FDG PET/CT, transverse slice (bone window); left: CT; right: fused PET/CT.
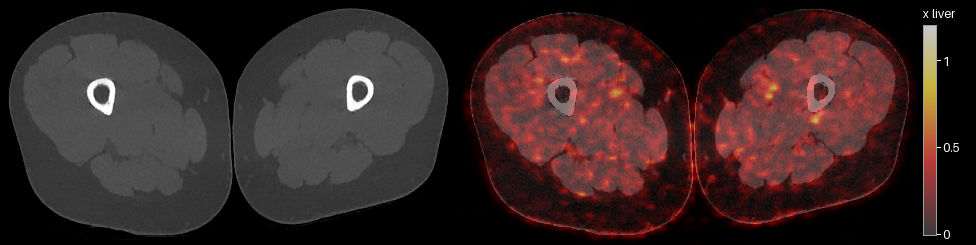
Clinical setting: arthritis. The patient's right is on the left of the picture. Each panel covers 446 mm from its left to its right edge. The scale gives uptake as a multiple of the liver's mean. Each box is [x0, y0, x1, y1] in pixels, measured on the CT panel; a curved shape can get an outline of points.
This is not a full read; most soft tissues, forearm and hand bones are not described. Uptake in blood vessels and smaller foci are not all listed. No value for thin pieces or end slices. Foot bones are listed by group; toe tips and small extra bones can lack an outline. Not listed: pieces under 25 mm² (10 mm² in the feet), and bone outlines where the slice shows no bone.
The slice passes through the thighs.
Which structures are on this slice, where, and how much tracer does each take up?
Anatomy and uptake:
Left femur: [346, 72, 374, 111]; mean uptake 0.2 times the liver's
Right femur: [85, 75, 116, 114]; mean uptake 0.1 times the liver's